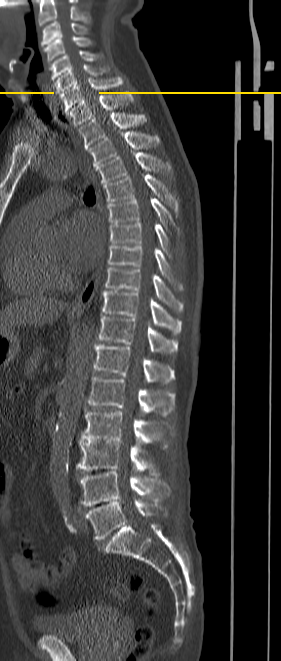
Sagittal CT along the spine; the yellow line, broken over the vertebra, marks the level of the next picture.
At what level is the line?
Level: C7.
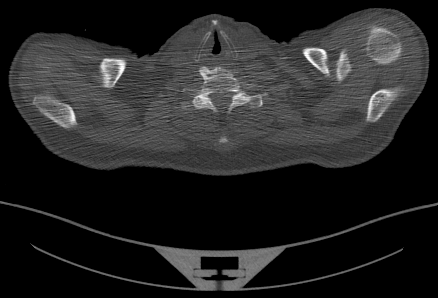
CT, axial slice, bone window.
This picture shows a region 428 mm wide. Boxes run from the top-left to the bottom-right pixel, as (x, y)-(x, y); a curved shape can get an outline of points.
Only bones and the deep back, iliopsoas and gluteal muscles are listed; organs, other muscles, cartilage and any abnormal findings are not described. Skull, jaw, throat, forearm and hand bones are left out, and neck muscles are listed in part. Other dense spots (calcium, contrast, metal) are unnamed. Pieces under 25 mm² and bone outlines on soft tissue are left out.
| Structure | Location |
|---|---|
| part of C6 | (207, 68)-(223, 74) |
| C7 vertebra | outline (228, 72) (239, 82) (253, 84) (253, 87) (241, 85) (238, 91) (210, 92) (207, 97) (215, 110) (197, 107) (192, 96) (183, 90) (200, 90) (210, 76) and (228, 97)-(244, 111) |
| part of T1 | (236, 93)-(262, 107) and (220, 136)-(226, 141) |
| left clavicle | (302, 47)-(331, 77) |
| right clavicle | (91, 58)-(126, 87) |
| left humerus | (364, 23)-(403, 67) |
| right humerus | (38, 59)-(61, 82) |
| left scapula | (331, 47)-(371, 83) and (366, 85)-(401, 122) |
| right scapula | (34, 70)-(89, 128) |
| left deep back muscles (part) | (231, 107)-(264, 140) |
| right deep back muscles (part) | (182, 112)-(214, 140) |